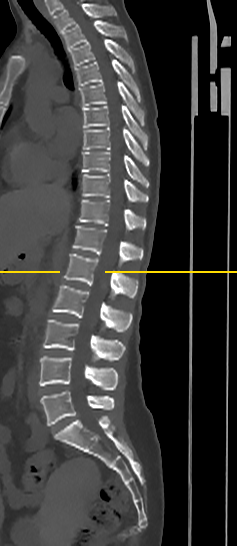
The yellow line on this side view shows where the following axial slice lies.
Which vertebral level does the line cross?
Level: L1.
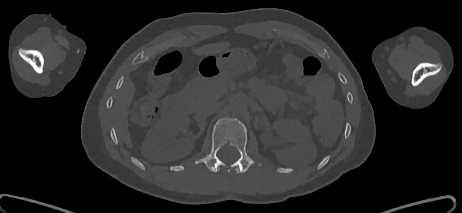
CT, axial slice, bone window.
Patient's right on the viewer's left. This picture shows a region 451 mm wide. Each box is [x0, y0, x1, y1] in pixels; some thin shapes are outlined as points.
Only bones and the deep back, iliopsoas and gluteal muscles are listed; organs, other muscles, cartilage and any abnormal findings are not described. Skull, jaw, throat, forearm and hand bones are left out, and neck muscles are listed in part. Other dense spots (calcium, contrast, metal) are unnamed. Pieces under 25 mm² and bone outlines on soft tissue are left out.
Labeled structures:
- L1: [195, 117, 253, 171]
- Left rib 7: [319, 49, 328, 57]
- Left rib 8: [339, 72, 347, 82]
- Left rib 9: [346, 92, 351, 104]
- Left rib 10: [345, 123, 350, 137]
- Left rib 11: [317, 155, 328, 168]
- Left rib 12: [277, 168, 291, 172]
- Right rib 7: [132, 51, 147, 64]
- Right rib 8: [115, 75, 122, 88]
- Right rib 9: [106, 97, 111, 108]
- Right rib 10: [111, 128, 117, 144]
- Right rib 11: [131, 157, 144, 170]
- Right rib 12: [171, 166, 184, 170]
- Left humerus: [412, 61, 441, 86]
- Right humerus: [18, 47, 43, 73]
- Left paraspinal muscles: [232, 166, 298, 193]
- Right paraspinal muscles: [154, 168, 225, 191]
- Left psoas muscle: [251, 137, 254, 150]